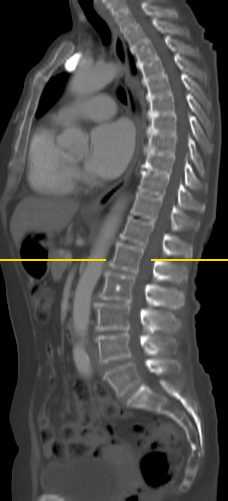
Sagittal CT along the spine; the yellow line, broken over the vertebra, marks the level of the next picture.
The line runs through the body of L1.
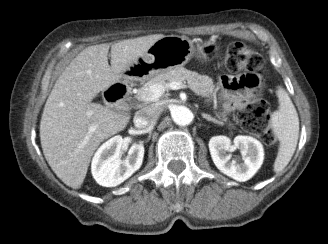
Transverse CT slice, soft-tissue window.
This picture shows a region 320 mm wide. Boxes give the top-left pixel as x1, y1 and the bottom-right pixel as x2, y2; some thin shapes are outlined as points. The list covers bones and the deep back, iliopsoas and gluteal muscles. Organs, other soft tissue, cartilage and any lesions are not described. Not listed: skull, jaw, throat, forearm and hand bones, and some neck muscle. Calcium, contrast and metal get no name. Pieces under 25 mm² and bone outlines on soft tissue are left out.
Anatomy:
- Part of T12: x1=165 y1=178 x2=171 y2=186 and x1=183 y1=176 x2=190 y2=183
- L1 vertebra: outline 171,132 182,132 190,138 193,163 211,175 203,175 194,185 188,175 180,175 185,171 185,162 181,158 172,158 165,166 171,174 165,176 161,185 156,186 150,177 139,178 157,168 160,138
- Left 8th rib: x1=273 y1=58 x2=281 y2=66
- Left 9th rib: x1=285 y1=79 x2=293 y2=92
- Left 10th rib: x1=299 y1=127 x2=305 y2=149
- Left 11th rib: x1=254 y1=178 x2=273 y2=189
- Right 10th rib: x1=31 y1=130 x2=39 y2=155
- Right 11th rib: x1=80 y1=195 x2=102 y2=203
- Right 12th rib: x1=112 y1=187 x2=128 y2=194
- Left deep back muscles: x1=185 y1=181 x2=252 y2=217
- Right deep back muscles: x1=109 y1=189 x2=171 y2=222
- Left psoas: x1=199 y1=142 x2=205 y2=165
- Right psoas: x1=148 y1=153 x2=153 y2=166